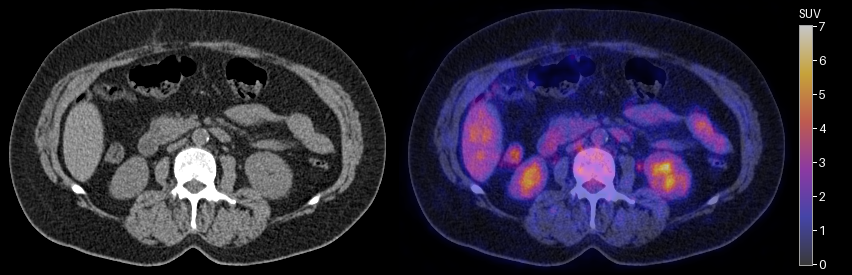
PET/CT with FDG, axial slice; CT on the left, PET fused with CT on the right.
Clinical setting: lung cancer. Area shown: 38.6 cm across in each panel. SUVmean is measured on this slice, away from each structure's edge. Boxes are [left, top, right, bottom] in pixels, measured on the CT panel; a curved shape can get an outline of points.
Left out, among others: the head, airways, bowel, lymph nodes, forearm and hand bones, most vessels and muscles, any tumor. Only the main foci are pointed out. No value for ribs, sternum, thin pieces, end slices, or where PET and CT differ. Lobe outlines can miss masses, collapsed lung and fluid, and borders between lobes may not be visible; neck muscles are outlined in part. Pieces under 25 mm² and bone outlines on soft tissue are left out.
Abdomen.
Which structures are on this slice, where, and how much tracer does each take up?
[{"structure": "left kidney", "location": "[245, 151, 292, 198]", "uptake": "SUVmean 3.8"}, {"structure": "right kidney", "location": "[109, 156, 147, 198]", "uptake": "SUVmean 3.7"}, {"structure": "liver", "location": "[63, 102, 102, 181]", "uptake": "SUVmean 3.0"}, {"structure": "pancreas", "location": "[156, 116, 184, 135]", "uptake": "SUVmean 1.8"}, {"structure": "aorta", "location": "[191, 128, 209, 144]", "uptake": "SUVmean 2.0"}, {"structure": "inferior vena cava", "location": "[168, 142, 178, 149]"}, {"structure": "left deep back muscles", "location": "[199, 202, 261, 244]", "uptake": "SUVmean 0.9"}, {"structure": "right deep back muscles", "location": "[130, 202, 189, 241]", "uptake": "SUVmean 1.0"}, {"structure": "left psoas", "location": "[220, 156, 235, 189]", "uptake": "SUVmean 1.2"}, {"structure": "right psoas", "location": "[154, 159, 169, 184]", "uptake": "SUVmean 1.2"}, {"structure": "vertebra", "location": "outline 190,148 212,154 215,161 213,187 233,201 200,196 195,205 195,227 191,223 193,205 190,199 173,193 179,186 174,173 177,154", "uptake": "SUVmean 2.9"}, {"structure": "right rib", "location": "[73, 185, 82, 192]"}, {"structure": "left rib", "location": "[310, 196, 318, 203]"}]
On PET there is increased uptake at [255, 163, 274, 187], in or next to the left kidney (peak SUV 6.7 in this picture). On PET there is increased uptake at [125, 168, 135, 186], in or next to the right kidney (peak SUV 5.4 in this picture).